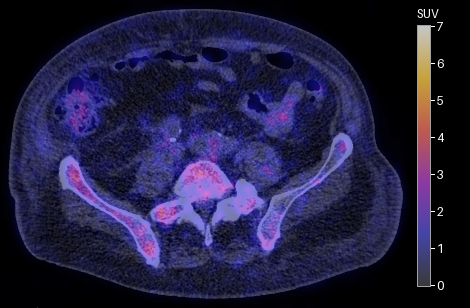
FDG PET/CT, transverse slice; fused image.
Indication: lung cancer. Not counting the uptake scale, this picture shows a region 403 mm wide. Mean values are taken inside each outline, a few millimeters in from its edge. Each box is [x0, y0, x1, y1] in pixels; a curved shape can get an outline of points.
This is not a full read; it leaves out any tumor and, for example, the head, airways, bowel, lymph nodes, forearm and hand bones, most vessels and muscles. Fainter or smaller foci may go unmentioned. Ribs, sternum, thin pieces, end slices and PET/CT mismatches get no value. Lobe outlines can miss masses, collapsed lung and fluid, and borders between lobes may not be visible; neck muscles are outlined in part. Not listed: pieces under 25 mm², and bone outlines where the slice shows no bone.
Pelvis.
Left common iliac artery [206, 132, 238, 152]: SUVmean 1.3. Right iliac artery, [161, 118, 180, 141], SUVmean 1.1. Left iliac vein, [189, 136, 225, 160], SUVmean 1.3. Right common iliac vein at [170, 142, 183, 161]. The left deep back muscles are at [216, 227, 254, 263], SUVmean 0.7. Right deep back muscles, [166, 229, 205, 268], SUVmean 0.7. The right gluteus maximus is at [109, 245, 134, 258]. The left gluteus medius is at outline 346,161 351,174 345,194 314,217 286,228 284,219 293,204 322,184, SUVmean 0.6. Right gluteus medius outline 62,190 71,192 92,209 120,224 131,236 132,243 124,243 115,235 67,217 59,203: SUVmean 0.6. Left psoas [235, 142, 278, 184]: SUVmean 1.1. Left iliacus: outline 327,144 328,152 319,171 306,180 279,191 279,187 290,178 314,164. Right psoas, [135, 152, 172, 194], SUVmean 0.9. Right iliacus at [92, 182, 131, 208]. Left ilium, outline 340,132 351,139 348,157 331,174 291,202 278,225 280,234 271,251 267,252 256,233 273,196 300,187 314,178 329,155 333,138, SUVmean 1.5. Right ilium outline 69,155 77,159 81,175 99,198 148,222 157,239 157,268 147,263 138,251 135,238 126,226 62,186 59,165: SUVmean 2.3. Sacrum [150, 188, 263, 223]: SUVmean 2.0. Vertebra [173, 161, 231, 194] and [236, 181, 249, 191] and [223, 216, 235, 220] and [206, 227, 211, 244]: SUVmean 2.5.